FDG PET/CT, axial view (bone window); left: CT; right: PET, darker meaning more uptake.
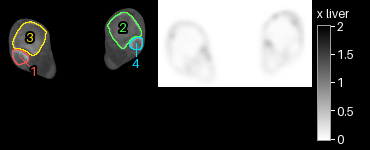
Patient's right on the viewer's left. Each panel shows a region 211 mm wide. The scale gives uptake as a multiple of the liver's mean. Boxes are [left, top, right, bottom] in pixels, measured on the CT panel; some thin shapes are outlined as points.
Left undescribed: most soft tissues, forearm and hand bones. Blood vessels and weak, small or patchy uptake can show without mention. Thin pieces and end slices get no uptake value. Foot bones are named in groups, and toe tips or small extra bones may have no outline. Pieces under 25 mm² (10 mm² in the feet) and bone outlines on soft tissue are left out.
The slice passes through the ankles or feet.
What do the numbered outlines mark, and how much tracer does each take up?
1: right fibula, mean uptake 0.1 times the liver's
2: left tibia, mean uptake 0.1 times the liver's
3: right tibia, mean uptake 0.1 times the liver's
4: left fibula, mean uptake 0.1 times the liver's